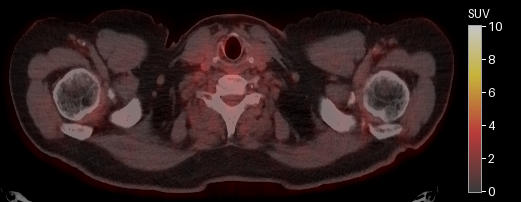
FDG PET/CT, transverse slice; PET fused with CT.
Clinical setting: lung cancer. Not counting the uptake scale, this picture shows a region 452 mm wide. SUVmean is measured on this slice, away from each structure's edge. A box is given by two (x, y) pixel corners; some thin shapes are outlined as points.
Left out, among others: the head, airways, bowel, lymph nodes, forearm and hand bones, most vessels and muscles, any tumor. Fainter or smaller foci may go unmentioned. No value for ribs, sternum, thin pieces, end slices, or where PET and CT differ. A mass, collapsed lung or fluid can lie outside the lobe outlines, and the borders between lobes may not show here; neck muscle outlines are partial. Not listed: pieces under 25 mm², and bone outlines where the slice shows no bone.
The slice passes through the lower neck.
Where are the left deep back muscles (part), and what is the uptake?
At (237, 109)-(267, 143); SUVmean 1.1.
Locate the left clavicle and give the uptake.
At (321, 100)-(363, 131); SUVmean 0.6.
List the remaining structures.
Right thyroid lobe: (207, 50)-(211, 61)
Right humerus: (54, 68)-(99, 120); SUVmean 0.4
Right scapula: (61, 120)-(91, 138); SUVmean 0.7
Left humerus: (364, 70)-(408, 121); SUVmean 0.3
Cervical vertebrae (parts of two levels): (218, 75)-(257, 92) and outline (218, 89) (226, 92) (218, 97) (229, 107) (237, 106) (250, 94) (260, 95) (257, 102) (244, 104) (231, 137) (228, 137) (222, 114) (198, 94) (215, 94); SUVmean 1.4
Left scapula: (369, 121)-(400, 138); SUVmean 0.5
Right deep back muscles (part): (191, 110)-(221, 142); SUVmean 1.1
Right clavicle: (109, 100)-(139, 127); SUVmean 0.7